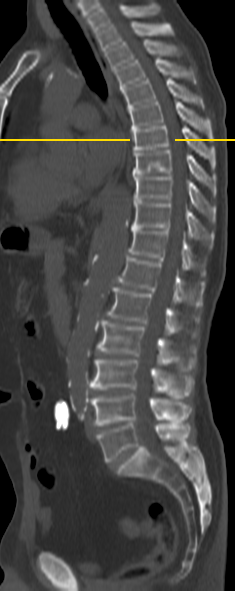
Sagittal CT along the spine; the yellow line, broken over the vertebra, marks the level of the next picture.
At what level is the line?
Level: T7.
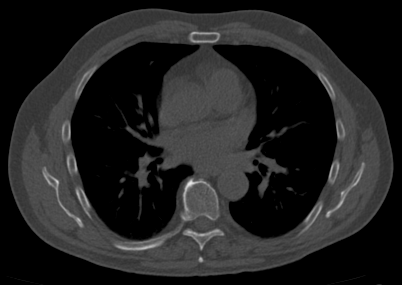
Axial CT, bone window.
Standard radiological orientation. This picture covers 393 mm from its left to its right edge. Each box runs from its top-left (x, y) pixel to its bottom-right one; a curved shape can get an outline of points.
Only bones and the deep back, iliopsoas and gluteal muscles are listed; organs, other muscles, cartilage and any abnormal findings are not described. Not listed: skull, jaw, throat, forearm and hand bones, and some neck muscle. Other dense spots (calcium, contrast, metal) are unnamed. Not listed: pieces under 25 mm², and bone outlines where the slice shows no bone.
| Structure | Location |
|---|---|
| T7 | (184, 180) to (218, 219) and (182, 229) to (223, 248) |
| left rib 4 | (318, 72) to (335, 99) |
| left rib 5 | (336, 120) to (344, 139) |
| left rib 6 | (328, 160) to (338, 184) |
| left rib 7 | (298, 202) to (321, 236) |
| right rib 4 | (74, 66) to (95, 99) |
| right rib 5 | (62, 122) to (70, 142) |
| right rib 6 | (67, 154) to (76, 176) |
| right rib 7 | (76, 188) to (92, 219) |
| right rib 8 | outline (182, 217) (184, 220) (180, 228) (157, 246) (121, 248) (116, 245) (116, 243) (125, 242) (146, 242) (163, 236) (175, 230) (182, 223) |
| sternum | (188, 31) to (220, 42) |
| left scapula | outline (362, 163) (364, 168) (358, 182) (349, 190) (341, 205) (326, 216) (326, 213) (338, 203) (341, 192) (352, 181) |
| right scapula | outline (44, 167) (58, 180) (59, 200) (66, 209) (80, 219) (82, 226) (69, 216) (59, 204) (55, 190) (43, 176) (42, 169) |
| left paraspinal muscles | (208, 239) to (244, 258) |
| right paraspinal muscles | (161, 239) to (197, 259) |